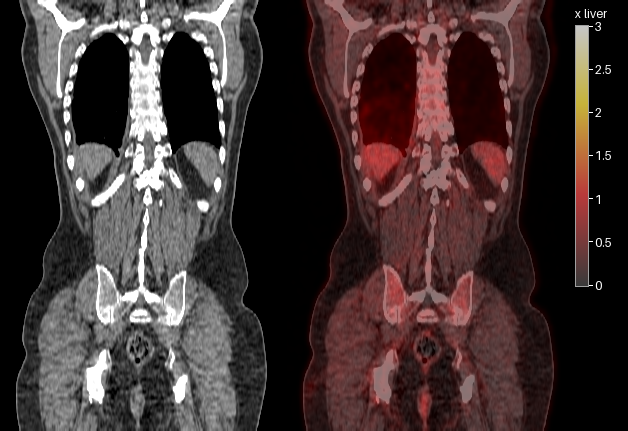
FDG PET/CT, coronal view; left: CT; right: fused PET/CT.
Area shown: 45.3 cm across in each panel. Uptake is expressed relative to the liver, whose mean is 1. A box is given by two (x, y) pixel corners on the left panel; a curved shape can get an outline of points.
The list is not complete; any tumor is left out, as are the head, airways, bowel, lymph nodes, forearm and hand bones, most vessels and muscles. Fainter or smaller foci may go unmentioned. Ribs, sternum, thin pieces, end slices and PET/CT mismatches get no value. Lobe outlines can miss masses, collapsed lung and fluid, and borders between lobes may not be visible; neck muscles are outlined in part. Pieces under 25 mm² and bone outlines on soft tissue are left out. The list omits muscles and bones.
The plane lies in the back part of the trunk.
Anatomy and uptake:
- Liver: (78, 144)-(111, 177); mean uptake on this slice 1.0 times the whole liver's mean
- Lower lobe of the left lung: (161, 34)-(220, 152); about 0.3 x liver
- Lower lobe of the right lung: (72, 72)-(128, 155); about 0.5 x liver
- Upper lobe of the right lung: (76, 34)-(127, 86); about 0.3 x liver
- Spleen: (184, 141)-(216, 183); about 0.8 x liver